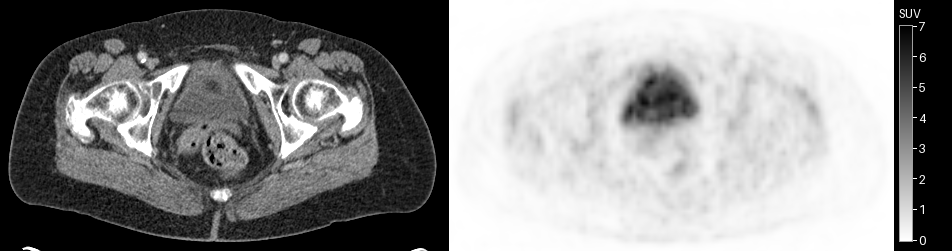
[18F]FDG PET/CT, transverse slice; left: CT; right: PET, darker meaning more uptake.
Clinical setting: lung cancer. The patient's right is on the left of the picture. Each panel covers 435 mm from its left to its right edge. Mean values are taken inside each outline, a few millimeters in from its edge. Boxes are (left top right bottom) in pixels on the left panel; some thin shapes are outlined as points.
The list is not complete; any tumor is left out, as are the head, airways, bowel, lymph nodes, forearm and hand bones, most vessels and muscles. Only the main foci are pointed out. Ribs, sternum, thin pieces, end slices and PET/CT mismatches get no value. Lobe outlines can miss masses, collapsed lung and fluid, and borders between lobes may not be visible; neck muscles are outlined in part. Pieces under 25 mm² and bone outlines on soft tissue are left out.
Pelvic level.
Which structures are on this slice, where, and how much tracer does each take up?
Outlined structures:
Urinary bladder: (171 62 248 121); peak SUV 6.6 in this picture
Left femoral artery: (279 52 287 62)
Right femoral artery: (137 52 145 62)
Left femoral vein: (272 57 279 68)
Right femoral vein: (146 58 156 68)
Left gluteus maximus: outline 365,131 370,131 375,138 376,154 370,167 358,176 271,213 248,219 235,213 235,203 249,189 295,164 338,148; SUVmean 0.7
Right gluteus maximus: (58 137 199 214); SUVmean 0.7
Left iliopsoas: (288 55 319 77); SUVmean 0.9
Right iliopsoas: (109 57 139 76); SUVmean 0.8
Left acetabulum, superior pubic ramus and ischium: outline 235,63 245,64 274,84 285,84 282,113 288,117 304,118 316,128 315,133 287,156 279,156 282,134 269,98 262,93 252,93 246,87 232,68; SUVmean 1.1
Right acetabulum, superior pubic ramus and ischium: outline 182,64 190,64 190,67 178,88 166,91 159,98 150,129 150,156 129,147 118,131 118,124 148,113 151,97 140,88 140,84 153,81; SUVmean 1.2
Coccyx or lowest sacrum: (212 189 230 199)
Left femur: (292 79 362 131); SUVmean 0.8
Right femur: (66 81 141 140); SUVmean 0.8